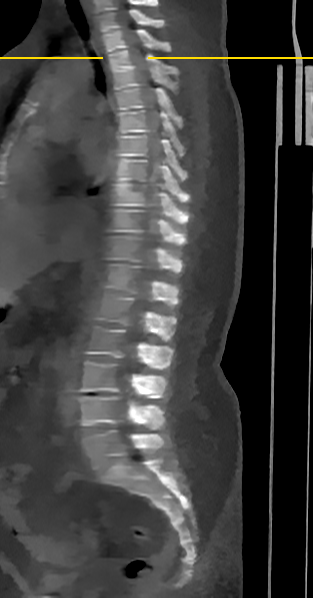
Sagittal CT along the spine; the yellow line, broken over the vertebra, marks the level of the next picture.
The slice is at T3.
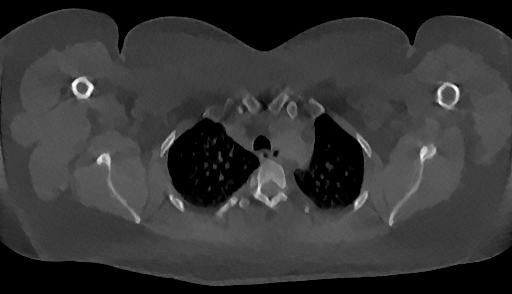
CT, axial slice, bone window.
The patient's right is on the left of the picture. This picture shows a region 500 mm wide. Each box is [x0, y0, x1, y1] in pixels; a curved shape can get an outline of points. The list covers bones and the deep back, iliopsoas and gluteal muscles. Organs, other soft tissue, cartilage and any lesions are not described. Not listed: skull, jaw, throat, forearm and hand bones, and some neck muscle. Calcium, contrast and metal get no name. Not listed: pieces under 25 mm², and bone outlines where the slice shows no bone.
[{"structure": "T3 vertebra", "location": "[258, 161, 286, 188] and [255, 191, 286, 210]"}, {"structure": "part of T4", "location": "[238, 200, 251, 210]"}, {"structure": "left 1st rib", "location": "[309, 99, 323, 117]"}, {"structure": "left 2nd rib", "location": "[357, 133, 371, 157]"}, {"structure": "left 3rd rib", "location": "[352, 192, 367, 211]"}, {"structure": "right 1st rib", "location": "[203, 109, 213, 117]"}, {"structure": "right 2nd rib", "location": "[160, 132, 174, 157]"}, {"structure": "right 3rd rib", "location": "[169, 195, 185, 211] and [248, 177, 254, 185]"}, {"structure": "right 4th rib", "location": "[213, 197, 238, 216]"}, {"structure": "left clavicle", "location": "[288, 101, 295, 114]"}, {"structure": "left humerus", "location": "[437, 80, 460, 108]"}, {"structure": "right humerus", "location": "[70, 75, 92, 97]"}, {"structure": "left scapula", "location": "outline 424,144 435,146 435,156 424,166 423,179 417,191 390,225 391,214 418,182 421,173 419,154"}, {"structure": "right scapula", "location": "outline 103,152 108,152 111,161 112,188 126,206 139,217 139,222 135,222 120,201 113,196 107,183 106,171 96,167 96,158"}, {"structure": "left deep back muscles", "location": "[272, 204, 307, 229]"}, {"structure": "right deep back muscles", "location": "[231, 204, 265, 231]"}]